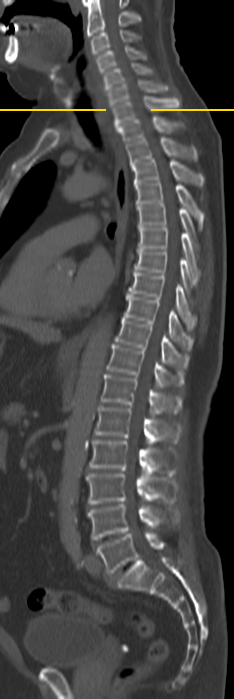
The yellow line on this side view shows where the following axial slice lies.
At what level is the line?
Level: C7.
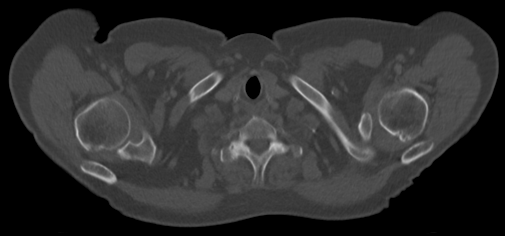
Axial CT, bone window.
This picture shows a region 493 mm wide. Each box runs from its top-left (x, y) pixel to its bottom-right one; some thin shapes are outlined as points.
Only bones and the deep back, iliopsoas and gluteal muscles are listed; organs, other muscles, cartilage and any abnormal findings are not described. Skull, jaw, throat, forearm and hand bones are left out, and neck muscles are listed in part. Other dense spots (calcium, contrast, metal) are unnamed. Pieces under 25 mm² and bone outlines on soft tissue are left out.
Anatomy:
- C7 vertebra: (231, 118) to (286, 180) and (222, 131) to (235, 138)
- Part of T1: (221, 145) to (236, 161) and (284, 145) to (301, 157)
- Left clavicle: outline (292, 75) (308, 83) (325, 98) (332, 121) (350, 140) (377, 149) (370, 160) (362, 161) (349, 153) (332, 122) (291, 84) (289, 77)
- Right clavicle: (188, 71) to (222, 103)
- Left humerus: (377, 87) to (428, 143)
- Right humerus: (75, 97) to (130, 151)
- Left scapula: (401, 141) to (432, 164) and (358, 113) to (388, 147)
- Right scapula: (113, 130) to (156, 163) and (81, 161) to (116, 183)
- Left deep back muscles (part): (268, 156) to (295, 184)
- Right deep back muscles (part): (222, 161) to (250, 186)